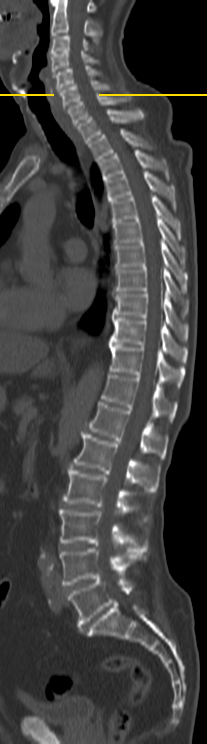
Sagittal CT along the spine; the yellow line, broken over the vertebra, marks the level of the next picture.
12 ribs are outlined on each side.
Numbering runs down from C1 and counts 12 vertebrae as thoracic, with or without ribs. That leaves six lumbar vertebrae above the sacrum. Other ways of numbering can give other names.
Level: C6.
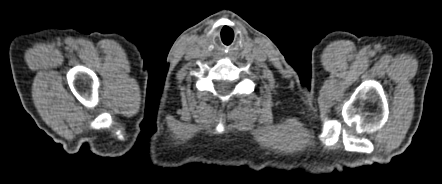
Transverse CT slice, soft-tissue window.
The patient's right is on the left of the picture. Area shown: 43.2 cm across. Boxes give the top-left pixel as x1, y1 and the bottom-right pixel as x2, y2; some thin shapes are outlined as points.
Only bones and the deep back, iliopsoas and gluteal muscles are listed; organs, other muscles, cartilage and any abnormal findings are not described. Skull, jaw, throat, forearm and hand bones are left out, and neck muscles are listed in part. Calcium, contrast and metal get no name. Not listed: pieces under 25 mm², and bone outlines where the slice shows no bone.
The C6 vertebra is at x1=192 y1=59 x2=248 y2=93. Part of C7: x1=236 y1=80 x2=254 y2=92. Left clavicle at x1=320 y1=119 x2=341 y2=145. The left humerus is at x1=342 y1=80 x2=388 y2=135. Right humerus: x1=67 y1=65 x2=99 y2=107. Left scapula at x1=341 y1=127 x2=372 y2=152. Right scapula: x1=91 y1=113 x2=111 y2=128. Left deep back muscles (part): x1=228 y1=103 x2=254 y2=126. The right deep back muscles (part) are at x1=190 y1=101 x2=214 y2=123.